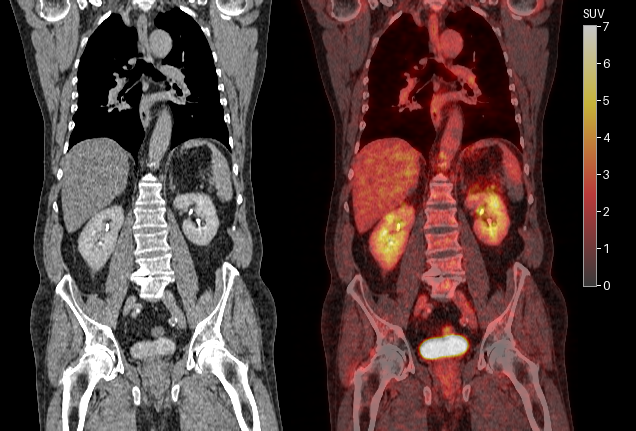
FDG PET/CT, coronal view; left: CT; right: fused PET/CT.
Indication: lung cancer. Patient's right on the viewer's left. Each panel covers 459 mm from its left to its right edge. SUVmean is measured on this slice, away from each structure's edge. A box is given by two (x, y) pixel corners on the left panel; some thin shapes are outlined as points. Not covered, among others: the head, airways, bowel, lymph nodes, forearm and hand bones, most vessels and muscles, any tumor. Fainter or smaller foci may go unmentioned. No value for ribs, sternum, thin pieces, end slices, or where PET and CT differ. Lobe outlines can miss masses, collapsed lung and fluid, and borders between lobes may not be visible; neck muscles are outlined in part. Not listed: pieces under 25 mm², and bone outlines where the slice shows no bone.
The plane lies in the middle of the trunk.
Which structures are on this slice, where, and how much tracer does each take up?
Anatomy and uptake:
Left adrenal gland: (169, 180)-(174, 190)
Right adrenal gland: (122, 189)-(125, 192)
Urinary bladder: (131, 341)-(173, 359); peak over SUV 7, where the scale ends
Left kidney: (173, 193)-(218, 244); SUVmean about 3.6
Right kidney: (77, 204)-(123, 269); SUVmean about 3.7
Liver: (62, 139)-(128, 231); SUVmean about 2.7
Left lower lobe: (169, 84)-(229, 149); SUVmean about 0.7
Right lower lobe: (68, 84)-(143, 158); SUVmean about 0.7
Right middle lobe: (77, 90)-(107, 102)
Left upper lobe: (154, 7)-(217, 89); SUVmean about 0.6
Right upper lobe: (77, 15)-(135, 95); SUVmean about 0.6
Spleen: outline (194, 139) (212, 142) (226, 159) (229, 169) (229, 181) (231, 182) (231, 198) (229, 200) (219, 200) (216, 194) (218, 189) (213, 183) (213, 174) (211, 173) (211, 150) (207, 144) (180, 147) (183, 142) (193, 141); SUVmean about 1.7
Aorta: (149, 105)-(171, 166) and (149, 30)-(171, 57); SUVmean about 2.1
Left iliac vein: (163, 290)-(184, 327); SUVmean about 2.0
Right iliac vein: (124, 296)-(135, 312); SUVmean about 2.4
Portal and splenic vein: (207, 186)-(210, 190)
Pulmonary artery: outline (165, 66) (175, 67) (182, 73) (188, 91) (183, 89) (182, 84) (178, 80) (164, 74) (163, 67); SUVmean about 2.4
Left gluteus medius: (232, 277)-(257, 351); SUVmean about 0.9
Right gluteus medius: (46, 296)-(68, 372); SUVmean about 1.0
Left gluteus minimus: (221, 302)-(242, 353); SUVmean about 1.0
Right gluteus minimus: (65, 305)-(83, 363); SUVmean about 1.0
Left iliopsoas: outline (168, 210) (170, 210) (179, 233) (184, 240) (192, 264) (196, 281) (195, 299) (198, 300) (204, 290) (213, 286) (214, 275) (218, 274) (221, 277) (222, 288) (217, 303) (213, 305) (204, 318) (198, 321) (191, 321) (188, 318) (183, 302) (180, 299) (180, 294) (175, 286) (172, 247) (168, 239) (169, 225) (166, 220); SUVmean about 0.9
Right iliopsoas: outline (127, 214) (132, 219) (130, 231) (134, 247) (133, 269) (128, 277) (125, 293) (121, 303) (118, 305) (115, 318) (111, 325) (107, 325) (93, 318) (81, 308) (77, 303) (76, 290) (78, 290) (83, 300) (87, 300) (91, 296) (96, 296) (102, 300) (107, 297) (107, 272) (118, 241) (119, 232) (124, 226); SUVmean about 0.9
Left ilium and acetabulum: outline (223, 262) (229, 262) (237, 272) (233, 275) (231, 286) (226, 294) (218, 326) (218, 333) (223, 341) (223, 346) (222, 348) (206, 349) (199, 355) (194, 356) (193, 359) (199, 365) (200, 372) (197, 372) (194, 368) (187, 370) (189, 347) (196, 326) (200, 320) (211, 312) (211, 309) (221, 297) (223, 291); SUVmean about 1.1
Left inferior pubic (ischiopubic) ramus: (171, 384)-(179, 400)
Right ilium and acetabulum: outline (65, 274) (70, 275) (73, 295) (80, 308) (93, 319) (111, 328) (118, 355) (123, 365) (121, 374) (117, 372) (112, 378) (110, 375) (116, 366) (114, 362) (110, 361) (102, 353) (88, 353) (86, 351) (86, 334) (83, 326) (70, 305) (56, 291) (60, 279); SUVmean about 1.0
Right inferior pubic (ischiopubic) ramus: (132, 386)-(139, 404)
Left clavicle: (188, 0)-(195, 3)
Right clavicle: (89, 0)-(100, 6)
Left femur: (197, 345)-(259, 430); SUVmean about 0.8
Right femur: (62, 349)-(112, 430); SUVmean about 0.8
Left humerus: (216, 0)-(245, 16); SUVmean about 0.5
Right humerus: (39, 0)-(69, 20); SUVmean about 0.5
Left scapula: (220, 13)-(229, 20) and (197, 0)-(206, 3)
Right scapula: (77, 0)-(86, 8)
Vertebrae (parts of 8 levels): (136, 0)-(153, 3) and (138, 4)-(150, 10) and (141, 172)-(156, 179) and (136, 182)-(164, 203) and (133, 208)-(165, 228) and (134, 230)-(170, 254) and (136, 253)-(172, 274) and (135, 275)-(169, 297); SUVmean about 2.2
Right ribs: (98, 11)-(109, 23) and (81, 37)-(86, 46) and (75, 60)-(78, 66) and (73, 77)-(76, 85) and (72, 92)-(76, 98) and (71, 105)-(76, 111) and (69, 122)-(74, 130) and (63, 141)-(67, 151) and (58, 169)-(62, 179) and (53, 201)-(57, 211)
Left ribs: (180, 6)-(194, 16) and (201, 26)-(209, 35) and (211, 52)-(215, 61) and (215, 69)-(220, 76) and (218, 84)-(223, 91) and (220, 99)-(226, 104) and (224, 114)-(229, 123) and (229, 137)-(231, 145) and (233, 163)-(236, 173) and (237, 195)-(241, 201) and (232, 225)-(234, 229)
On PET there is increased uptake at (185, 206)-(192, 215), (191, 195)-(210, 237) and (191, 221)-(193, 224), in or next to the left kidney (highest among them: peak SUV 6.0 in this picture). On PET there is increased uptake at (87, 217)-(114, 261) and (94, 214)-(102, 224), in or next to the right kidney (highest among them: peak SUV 5.9 in this picture).
There is also increased uptake at (155, 328)-(156, 331) (peak SUV 4.1 in this picture).